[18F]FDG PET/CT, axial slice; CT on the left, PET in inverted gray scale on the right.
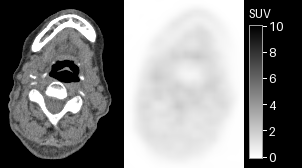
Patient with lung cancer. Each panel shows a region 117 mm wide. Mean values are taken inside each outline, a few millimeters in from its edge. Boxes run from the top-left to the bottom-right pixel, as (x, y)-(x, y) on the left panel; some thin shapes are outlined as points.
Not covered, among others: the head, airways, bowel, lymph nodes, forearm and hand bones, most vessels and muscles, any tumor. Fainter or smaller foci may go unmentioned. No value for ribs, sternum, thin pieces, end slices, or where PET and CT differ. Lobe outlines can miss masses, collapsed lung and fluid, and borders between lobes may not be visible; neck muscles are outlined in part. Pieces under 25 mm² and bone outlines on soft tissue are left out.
Level of the middle cervical spine.
[{"structure": "cervical vertebrae (parts of two levels)", "location": "(47, 82)-(65, 97) and outline (32, 90) (41, 95) (46, 111) (52, 115) (60, 113) (67, 102) (76, 96) (80, 96) (80, 108) (62, 115) (56, 128) (41, 107) (30, 98)"}]